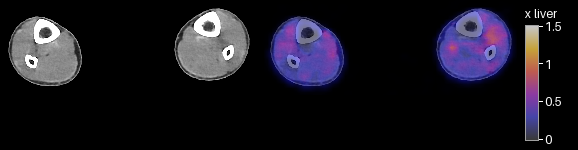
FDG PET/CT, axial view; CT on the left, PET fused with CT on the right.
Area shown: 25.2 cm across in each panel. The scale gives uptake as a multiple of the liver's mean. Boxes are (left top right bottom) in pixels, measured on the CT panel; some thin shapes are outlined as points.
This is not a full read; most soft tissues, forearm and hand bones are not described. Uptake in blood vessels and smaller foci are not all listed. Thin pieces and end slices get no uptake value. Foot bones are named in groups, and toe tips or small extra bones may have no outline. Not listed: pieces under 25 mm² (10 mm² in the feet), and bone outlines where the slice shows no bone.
Lower legs.
The left fibula is at (222 44 234 59). Right fibula: (24 54 37 68). Left tibia (195 11 221 36): mean uptake 0.1 times the liver's. Right tibia (33 18 59 43): mean uptake 0.1 times the liver's.